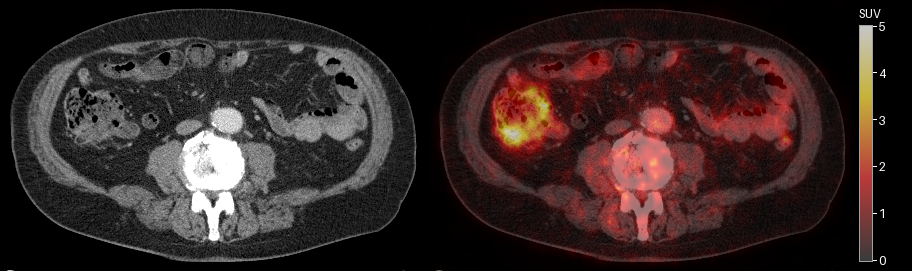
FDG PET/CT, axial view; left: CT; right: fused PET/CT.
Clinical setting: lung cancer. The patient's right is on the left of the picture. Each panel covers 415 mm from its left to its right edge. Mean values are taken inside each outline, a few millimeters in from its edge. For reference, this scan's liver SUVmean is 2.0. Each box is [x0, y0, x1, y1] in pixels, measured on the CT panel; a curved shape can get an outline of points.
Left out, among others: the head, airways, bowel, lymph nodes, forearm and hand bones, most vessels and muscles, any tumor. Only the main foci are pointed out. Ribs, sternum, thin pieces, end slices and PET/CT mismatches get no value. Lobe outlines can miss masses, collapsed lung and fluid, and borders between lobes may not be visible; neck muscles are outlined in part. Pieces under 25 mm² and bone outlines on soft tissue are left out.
The slice passes through the abdomen.
Aorta [211, 108, 242, 132]: SUVmean 1.6, below the liver. The inferior vena cava is at [175, 119, 201, 133], SUVmean 0.8, below the liver. Left deep back muscles [222, 205, 288, 239]: SUVmean 0.5. Right deep back muscles [140, 204, 205, 238]: SUVmean 0.9. The left psoas is at [248, 143, 273, 189], SUVmean 0.7. The right psoas is at [151, 142, 181, 190], SUVmean 1.1. Vertebrae (parts of two levels) at [183, 131, 204, 150] and [202, 136, 244, 189] and [185, 156, 191, 179] and [191, 191, 202, 210] and [220, 193, 233, 213] and [197, 197, 228, 239].
Further areas of uptake in the abdomen or pelvis: [75, 128, 91, 140] and [112, 103, 118, 108]; highest among them: peak SUV 4.9 in this picture.